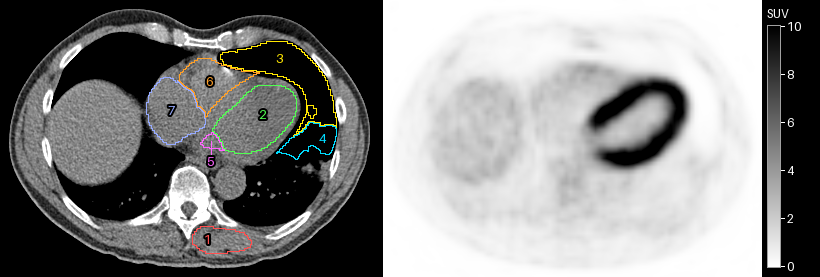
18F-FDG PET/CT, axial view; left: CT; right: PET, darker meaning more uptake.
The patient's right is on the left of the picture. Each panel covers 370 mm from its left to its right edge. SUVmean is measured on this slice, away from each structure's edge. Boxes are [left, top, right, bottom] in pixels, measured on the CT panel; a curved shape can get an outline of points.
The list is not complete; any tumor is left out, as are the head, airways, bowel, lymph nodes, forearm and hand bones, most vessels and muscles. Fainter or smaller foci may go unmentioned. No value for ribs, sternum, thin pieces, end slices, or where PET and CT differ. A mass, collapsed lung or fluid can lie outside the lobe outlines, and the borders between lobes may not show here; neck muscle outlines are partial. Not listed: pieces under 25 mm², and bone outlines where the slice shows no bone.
Lower chest and upper abdomen.
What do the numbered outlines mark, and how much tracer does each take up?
1: left deep back muscles, SUVmean 0.8
2: left ventricle, SUVmean 5.0, well above the liver
3: left upper lobe, SUVmean 0.3, well below the liver
4: left lower lobe, SUVmean 0.7, well below the liver
5: left atrium
6: right ventricle, SUVmean 2.7, above the liver
7: right atrium, SUVmean 1.9, similar to the liver
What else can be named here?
Liver: [49, 80, 141, 184]; SUVmean 2.2
Right lower lobe: [57, 138, 184, 221]; SUVmean 1.1, below the liver
Right middle lobe: [54, 34, 187, 99]; SUVmean 0.5, well below the liver
Myocardium: outline 260,75 284,78 298,86 305,98 304,117 292,136 275,152 256,162 236,162 227,153 251,154 267,148 293,122 299,110 298,97 291,88 264,83 246,91 214,124 208,120 211,109 226,94; SUVmean 9.6, well above the liver
Aorta: [216, 166, 245, 199]; SUVmean 1.9, similar to the liver
Inferior vena cava: [156, 135, 182, 147]
Right deep back muscles: [123, 223, 181, 250]; SUVmean 0.8
Sternum: [183, 34, 218, 47]
Vertebrae (parts of two levels): [169, 166, 208, 218] and outline 169,215 175,215 186,222 200,217 207,217 207,219 192,228 188,236 186,236 182,228 175,221 172,221; SUVmean 2.6
Right ribs: [60, 46, 79, 68] and [43, 91, 51, 113] and [43, 138, 50, 167] and [63, 197, 99, 228] and outline 165,197 168,200 168,207 152,222 139,222 138,224 132,222 140,215 147,214 154,209
Left ribs: [313, 55, 330, 76] and [336, 100, 345, 124] and [329, 151, 338, 177] and [209, 200, 235, 226] and outline 305,212 308,212 307,218 298,227 279,238 266,238 266,235 293,222